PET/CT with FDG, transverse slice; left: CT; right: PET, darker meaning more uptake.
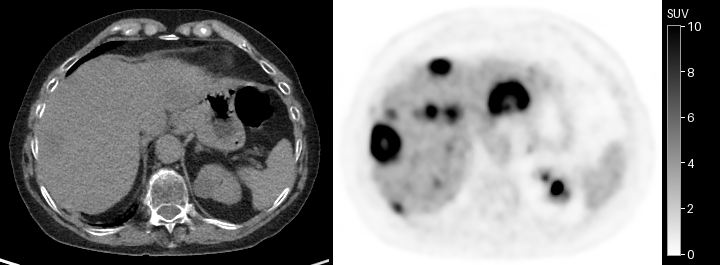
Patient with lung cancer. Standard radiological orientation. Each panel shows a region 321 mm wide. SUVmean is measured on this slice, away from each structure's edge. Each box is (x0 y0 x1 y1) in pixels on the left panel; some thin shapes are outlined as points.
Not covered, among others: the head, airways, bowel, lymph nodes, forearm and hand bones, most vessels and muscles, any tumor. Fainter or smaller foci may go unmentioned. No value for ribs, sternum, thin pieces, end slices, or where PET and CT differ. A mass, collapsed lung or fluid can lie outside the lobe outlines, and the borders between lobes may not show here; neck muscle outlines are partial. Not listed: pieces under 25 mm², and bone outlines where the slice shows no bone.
Abdomen.
Left adrenal gland at (196 143 202 151). Left kidney (194 164 241 203): SUVmean 6.3. The liver is at (39 55 228 212), SUVmean 3.1. The right middle lobe is at (71 41 115 68). The spleen is at (239 140 295 209), SUVmean 2.6. Stomach (180 84 245 151): SUVmean 1.4; within 1 cm of its outline or inside it: peak above SUV 10, the top of the scale. Aorta (156 135 182 163): SUVmean 2.6. Inferior vena cava: (140 121 147 129). Left deep back muscles (175 225 228 243): SUVmean 0.8. The right deep back muscles are at (114 229 166 245), SUVmean 0.8. The vertebra is at (146 171 193 230), SUVmean 1.5. Right ribs: (60 58 75 71) and (47 80 56 91) and (36 105 43 116) and (32 140 36 158) and (41 187 56 211) and (89 228 120 234). The left ribs are at (241 43 249 51) and (262 62 274 74) and (279 83 289 93) and (291 108 298 119) and (296 141 300 159) and (270 189 288 209) and (203 219 238 228).
Increased uptake in or close to the left kidney lies at (208 172 235 199); peak above SUV 10, the top of the scale.
There is also increased uptake at (36 108 70 166), (153 77 194 120), (80 101 130 125), (94 58 119 78), (59 201 70 213) and (113 144 119 151) (highest among them: peak above SUV 10, the top of the scale).